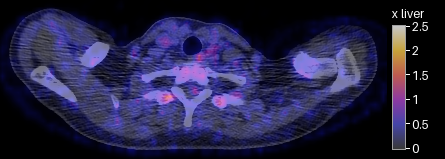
FDG PET/CT, transverse slice; PET fused with CT.
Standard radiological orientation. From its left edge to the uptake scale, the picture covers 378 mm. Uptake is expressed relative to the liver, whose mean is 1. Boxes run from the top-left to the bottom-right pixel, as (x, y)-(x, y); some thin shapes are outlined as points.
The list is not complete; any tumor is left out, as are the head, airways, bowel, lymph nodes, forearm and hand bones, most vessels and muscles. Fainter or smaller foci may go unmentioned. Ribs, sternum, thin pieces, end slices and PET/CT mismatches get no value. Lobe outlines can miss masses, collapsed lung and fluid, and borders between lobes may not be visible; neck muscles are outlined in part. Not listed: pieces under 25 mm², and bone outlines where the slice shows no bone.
Lower neck and top of the chest.
Left thyroid lobe at (194, 30)-(210, 41). Right thyroid lobe: (178, 29)-(193, 40). Left deep back muscles (195, 102)-(219, 126): mean uptake 0.3 times the liver's. The right deep back muscles are at (158, 101)-(184, 124), mean uptake 0.3 times the liver's. Left clavicle, (293, 52)-(336, 78), mean uptake 0.5 times the liver's. Right clavicle, (68, 42)-(109, 66), mean uptake 0.5 times the liver's. Left scapula, (329, 48)-(358, 93), mean uptake 0.2 times the liver's. The right scapula is at outline (51, 40) (57, 49) (46, 64) (69, 89) (75, 101) (33, 77) (34, 69) (42, 62) (42, 46), mean uptake 0.3 times the liver's. Vertebrae (parts of two levels) (175, 68)-(208, 84) and outline (172, 87) (182, 90) (188, 99) (193, 99) (200, 91) (211, 90) (204, 100) (194, 107) (190, 126) (185, 124) (185, 105) (172, 92) and (157, 91)-(171, 104) and (212, 96)-(225, 107): mean uptake 0.9 times the liver's. Right ribs at (142, 68)-(175, 81) and (144, 90)-(161, 98). Left ribs at (209, 69)-(244, 83) and (222, 94)-(240, 104).